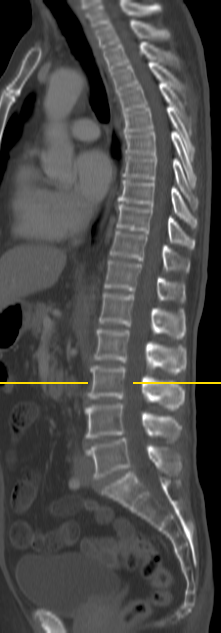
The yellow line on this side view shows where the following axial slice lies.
The slice is at L3.
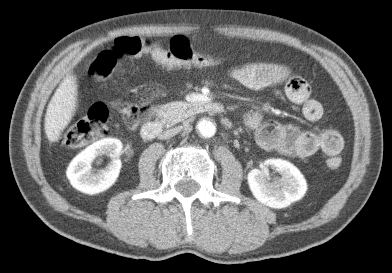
Transverse CT slice, soft-tissue window.
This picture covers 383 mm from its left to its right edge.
Cross-sectional areas at the third lumbar vertebra:
Visceral fat: 213 cm²
Subcutaneous fat: 114 cm²
Skeletal muscle: 166 cm², mean density 31 HU